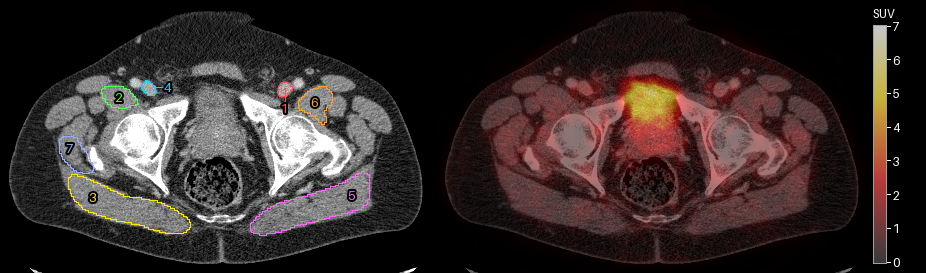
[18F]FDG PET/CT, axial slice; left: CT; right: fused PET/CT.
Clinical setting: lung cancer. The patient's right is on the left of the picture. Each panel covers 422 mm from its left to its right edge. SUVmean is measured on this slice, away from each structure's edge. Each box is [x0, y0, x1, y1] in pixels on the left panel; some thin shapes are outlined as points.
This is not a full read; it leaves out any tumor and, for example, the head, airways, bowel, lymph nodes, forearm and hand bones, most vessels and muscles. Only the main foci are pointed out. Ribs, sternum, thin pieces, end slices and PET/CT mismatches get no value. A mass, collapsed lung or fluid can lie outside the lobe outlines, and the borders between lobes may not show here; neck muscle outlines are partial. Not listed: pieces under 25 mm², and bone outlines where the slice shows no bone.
Pelvis.
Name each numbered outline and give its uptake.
1: left femoral vein
2: right iliopsoas, SUVmean 0.9
3: right gluteus maximus, SUVmean 0.6
4: right femoral vein
5: left gluteus maximus, SUVmean 0.6
6: left iliopsoas, SUVmean 0.8
7: right gluteus medius, SUVmean 1.0
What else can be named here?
Urinary bladder: [194, 85, 235, 119]; peak SUV 5.9 in this picture
Left femoral artery: [293, 79, 303, 88]
Right femoral artery: [130, 79, 140, 87]
Left hip bone around the acetabulum: outline 242,94 281,111 283,119 275,128 278,147 291,156 309,159 274,193 270,188 275,182 275,165 265,129 245,112; SUVmean 1.2
Right hip bone around the acetabulum: outline 185,99 186,113 170,128 161,156 160,175 166,186 162,190 143,173 130,167 125,159 127,156 143,156 158,138 156,126 147,116 148,109; SUVmean 1.1
Coccyx or lowest sacrum: [205, 214, 238, 222]
Left femur: [273, 115, 350, 174]; SUVmean 0.6
Right femur: [109, 113, 160, 158] and [89, 147, 103, 170]; SUVmean 0.6